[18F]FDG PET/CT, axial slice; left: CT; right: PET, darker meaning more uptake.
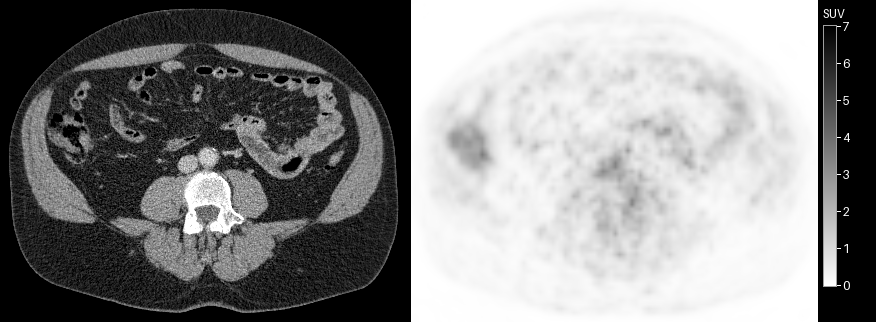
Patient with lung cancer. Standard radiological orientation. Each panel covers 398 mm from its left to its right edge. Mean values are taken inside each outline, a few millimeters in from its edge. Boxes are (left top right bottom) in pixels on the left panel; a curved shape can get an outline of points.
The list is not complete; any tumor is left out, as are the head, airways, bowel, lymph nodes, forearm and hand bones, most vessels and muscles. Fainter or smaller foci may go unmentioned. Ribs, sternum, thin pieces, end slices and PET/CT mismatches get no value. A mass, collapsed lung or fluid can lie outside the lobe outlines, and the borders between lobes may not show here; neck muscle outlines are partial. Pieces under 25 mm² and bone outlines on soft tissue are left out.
The slice passes through the abdomen.
[{"structure": "aorta", "location": "(199 148 217 165)", "uptake": "SUVmean about 2.1"}, {"structure": "inferior vena cava", "location": "(178 155 197 173)", "uptake": "SUVmean about 1.6"}, {"structure": "left deep back muscles", "location": "(215 228 272 277)", "uptake": "SUVmean about 0.8"}, {"structure": "right deep back muscles", "location": "(145 231 201 277)", "uptake": "SUVmean about 0.7"}, {"structure": "left psoas", "location": "(229 171 264 216)", "uptake": "SUVmean about 1.2"}, {"structure": "right psoas", "location": "(144 177 181 219)", "uptake": "SUVmean about 1.1"}, {"structure": "vertebrae (parts of two levels)", "location": "(184 172 243 233) and (189 221 201 233) and (210 221 223 231)", "uptake": "SUVmean about 1.9"}]